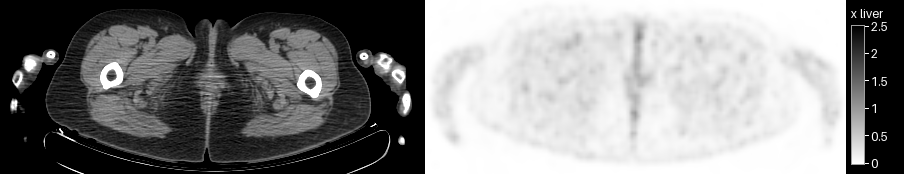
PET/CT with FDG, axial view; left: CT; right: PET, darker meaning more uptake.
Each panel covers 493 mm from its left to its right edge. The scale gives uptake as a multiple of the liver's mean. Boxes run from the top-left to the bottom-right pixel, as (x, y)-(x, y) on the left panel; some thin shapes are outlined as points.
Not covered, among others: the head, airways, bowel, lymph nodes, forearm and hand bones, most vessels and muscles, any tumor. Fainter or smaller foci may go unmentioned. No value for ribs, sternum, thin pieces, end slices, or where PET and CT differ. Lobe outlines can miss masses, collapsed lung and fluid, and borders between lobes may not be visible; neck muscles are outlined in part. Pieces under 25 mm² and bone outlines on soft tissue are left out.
Level of the upper thighs, below the pelvic bones.
On this slice:
Left gluteus maximus: (247, 105)-(325, 136); mean uptake 0.2 times the liver's
Right gluteus maximus: (91, 97)-(165, 135); mean uptake 0.2 times the liver's
Left femur: (297, 69)-(321, 97); mean uptake 0.2 times the liver's
Right femur: (100, 62)-(122, 89); mean uptake 0.2 times the liver's